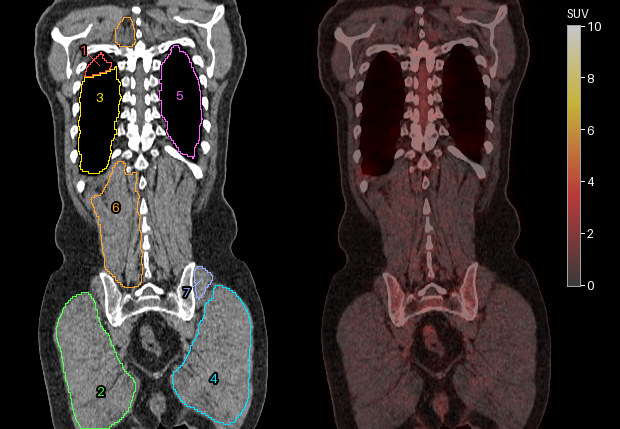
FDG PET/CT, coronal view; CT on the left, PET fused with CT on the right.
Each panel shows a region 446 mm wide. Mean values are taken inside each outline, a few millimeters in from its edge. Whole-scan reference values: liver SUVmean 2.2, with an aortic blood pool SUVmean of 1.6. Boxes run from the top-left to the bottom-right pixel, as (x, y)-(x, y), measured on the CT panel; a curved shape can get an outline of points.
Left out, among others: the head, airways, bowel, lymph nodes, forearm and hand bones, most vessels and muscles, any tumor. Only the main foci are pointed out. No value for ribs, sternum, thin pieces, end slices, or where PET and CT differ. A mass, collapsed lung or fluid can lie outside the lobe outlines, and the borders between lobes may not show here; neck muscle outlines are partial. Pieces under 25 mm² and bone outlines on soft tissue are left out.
The plane lies in the back part of the trunk.
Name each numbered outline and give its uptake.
1: right upper lobe, SUVmean 0.4, well below the liver
2: right gluteus maximus, SUVmean 0.6
3: right lower lobe, SUVmean 0.5, well below the liver
4: left gluteus maximus, SUVmean 0.6
5: left lower lobe, SUVmean 0.5, well below the liver
6: right deep back muscles, SUVmean 0.8
7: left gluteus medius, SUVmean 0.6
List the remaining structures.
Left deep back muscles: (147, 155)-(189, 280) and (142, 11)-(160, 44); SUVmean 0.7
Right gluteus medius: (92, 275)-(102, 297)
Left ilium: (176, 262)-(193, 319); SUVmean 1.5
Right ilium: (100, 272)-(120, 325); SUVmean 1.4
Sacrum: (118, 283)-(181, 323); SUVmean 1.1
Left scapula: outline (218, 6) (222, 6) (222, 14) (219, 20) (210, 28) (209, 44) (213, 51) (213, 68) (210, 76) (208, 76) (206, 67) (211, 65) (212, 52) (208, 48) (206, 30) (203, 31) (199, 25) (194, 25) (189, 21) (182, 23) (176, 19) (177, 17) (184, 21) (193, 19) (198, 24) (199, 22) (204, 24) (211, 20); SUVmean 0.8
Right scapula: outline (86, 21) (91, 22) (88, 33) (84, 36) (73, 38) (67, 45) (67, 59) (70, 69) (70, 74) (67, 76) (67, 54) (62, 45) (57, 40) (54, 40) (51, 35) (53, 28) (57, 28) (61, 36) (78, 36) (84, 31); SUVmean 0.8
Vertebrae (parts of 17 levels): (132, 7)-(139, 14) and (136, 19)-(139, 25) and (136, 30)-(141, 38) and (134, 41)-(144, 51) and (119, 47)-(158, 63) and (143, 60)-(149, 72) and (126, 62)-(134, 70) and (131, 77)-(134, 87) and (143, 79)-(148, 89) and (131, 96)-(134, 104) and (145, 96)-(149, 104) and (128, 109)-(135, 126) and (145, 109)-(152, 121) and (126, 126)-(155, 151) and (121, 150)-(130, 158) and (150, 150)-(158, 156) and (134, 155)-(147, 169) and (127, 167)-(130, 171) and (139, 176)-(144, 188) and (140, 200)-(146, 213) and (142, 217)-(148, 231) and (143, 236)-(148, 248) and (143, 251)-(147, 267) and (145, 268)-(150, 278); SUVmean 1.1
Right ribs: (84, 45)-(117, 55) and (118, 60)-(123, 70) and (77, 62)-(84, 72) and (121, 77)-(128, 87) and (73, 82)-(79, 93) and (123, 92)-(129, 102) and (73, 103)-(78, 115) and (121, 107)-(128, 117) and (71, 126)-(77, 138) and (117, 126)-(123, 136) and (71, 150)-(77, 162) and (112, 150)-(119, 156) and (78, 182)-(83, 190)
Left ribs: (174, 37)-(193, 46) and (159, 41)-(172, 51) and (193, 56)-(202, 66) and (153, 60)-(159, 70) and (150, 75)-(156, 85) and (199, 75)-(205, 85) and (151, 92)-(157, 102) and (201, 97)-(207, 108) and (152, 107)-(158, 117) and (203, 120)-(208, 130) and (156, 126)-(163, 134) and (201, 142)-(207, 153) and (166, 146)-(181, 158) and (189, 163)-(200, 177)